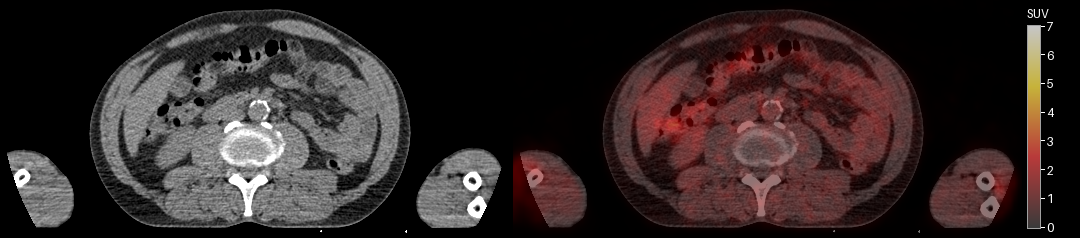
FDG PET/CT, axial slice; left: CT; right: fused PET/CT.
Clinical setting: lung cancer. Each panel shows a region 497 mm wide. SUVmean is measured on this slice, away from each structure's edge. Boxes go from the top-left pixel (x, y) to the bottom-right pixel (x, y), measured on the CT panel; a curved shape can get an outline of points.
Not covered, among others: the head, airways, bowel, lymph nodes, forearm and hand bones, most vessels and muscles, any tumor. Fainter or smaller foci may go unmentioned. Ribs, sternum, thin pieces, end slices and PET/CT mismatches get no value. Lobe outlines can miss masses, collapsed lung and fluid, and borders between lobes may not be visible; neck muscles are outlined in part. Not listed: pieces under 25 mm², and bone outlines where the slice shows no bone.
The slice passes through the abdomen.
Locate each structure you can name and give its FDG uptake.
Structures:
Gallbladder: (169, 76) to (190, 95); SUVmean 0.7
Right kidney: (157, 130) to (191, 166); SUVmean 1.2
Liver: outline (178, 61) (183, 62) (182, 69) (170, 82) (165, 98) (146, 122) (136, 152) (131, 154) (123, 129) (127, 102) (149, 76); SUVmean 1.3
Aorta: (248, 99) to (270, 120); SUVmean 1.1
Inferior vena cava: (223, 109) to (243, 120)
Left deep back muscles: (255, 181) to (328, 218); SUVmean 0.8
Right deep back muscles: (167, 181) to (242, 217); SUVmean 0.8
Left psoas: (281, 124) to (307, 169); SUVmean 0.6
Right psoas: (191, 124) to (220, 166); SUVmean 0.7
Vertebrae (parts of two levels): (226, 122) to (234, 129) and (263, 122) to (270, 128) and outline (234, 175) (248, 184) (258, 175) (267, 179) (256, 187) (251, 196) (250, 215) (244, 214) (246, 204) (240, 187) (229, 181); SUVmean 0.9